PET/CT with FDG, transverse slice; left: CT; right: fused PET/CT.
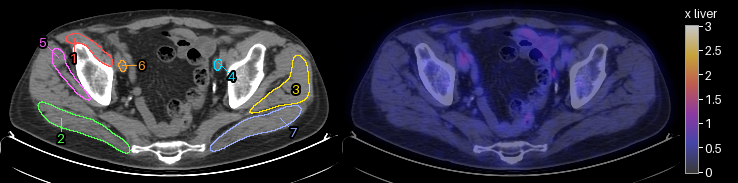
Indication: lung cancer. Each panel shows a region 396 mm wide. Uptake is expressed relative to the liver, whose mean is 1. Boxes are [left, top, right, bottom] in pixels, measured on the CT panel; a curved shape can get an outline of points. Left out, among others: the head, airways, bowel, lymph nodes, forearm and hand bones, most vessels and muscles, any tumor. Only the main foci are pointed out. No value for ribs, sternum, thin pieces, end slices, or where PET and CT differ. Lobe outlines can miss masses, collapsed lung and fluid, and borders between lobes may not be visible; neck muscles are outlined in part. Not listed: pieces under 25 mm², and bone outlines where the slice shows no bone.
Pelvic level.
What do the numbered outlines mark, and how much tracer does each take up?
1: right iliopsoas, mean uptake 0.3 times the liver's
2: right gluteus maximus, mean uptake 0.3 times the liver's
3: left gluteus medius, mean uptake 0.3 times the liver's
4: left external iliac vein
5: right gluteus minimus, mean uptake 0.3 times the liver's
6: right iliac vein
7: left gluteus maximus, mean uptake 0.3 times the liver's
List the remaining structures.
Left external iliac artery: [219, 50, 225, 59]
Right external iliac artery: [115, 53, 120, 62]
Right gluteus medius: [32, 52, 77, 107]; mean uptake 0.3 times the liver's
Left gluteus minimus: outline 278,51 288,53 284,71 258,99 250,103 249,100 272,64 274,53; mean uptake 0.2 times the liver's
Left iliopsoas: outline 260,32 269,33 275,41 272,44 257,42 241,59 227,64 226,55 231,48; mean uptake 0.3 times the liver's
Left ilium: [228, 44, 265, 108]; mean uptake 0.4 times the liver's
Right ilium: [73, 44, 112, 104]; mean uptake 0.5 times the liver's
Sacrum: [132, 141, 204, 163]; mean uptake 0.3 times the liver's